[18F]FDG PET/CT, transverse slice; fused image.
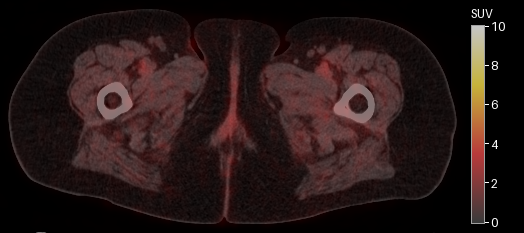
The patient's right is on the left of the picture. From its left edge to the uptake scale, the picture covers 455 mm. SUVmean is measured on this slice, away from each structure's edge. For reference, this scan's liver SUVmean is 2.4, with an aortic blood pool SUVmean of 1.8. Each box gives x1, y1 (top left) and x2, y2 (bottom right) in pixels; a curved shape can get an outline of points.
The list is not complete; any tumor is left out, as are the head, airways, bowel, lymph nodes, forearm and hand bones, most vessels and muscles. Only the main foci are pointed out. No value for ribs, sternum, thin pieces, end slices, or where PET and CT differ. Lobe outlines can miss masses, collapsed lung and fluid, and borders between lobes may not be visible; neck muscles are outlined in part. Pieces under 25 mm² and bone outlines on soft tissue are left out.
Level of the upper thighs, below the pelvic bones.
Structures:
Left gluteus maximus: x1=301 y1=140 x2=387 y2=195; SUVmean about 0.8
Right gluteus maximus: x1=81 y1=136 x2=159 y2=187; SUVmean about 0.8
Left femur: x1=335 y1=83 x2=374 y2=122; SUVmean about 0.8
Right femur: x1=97 y1=82 x2=131 y2=118; SUVmean about 0.8